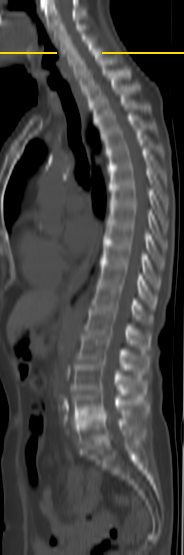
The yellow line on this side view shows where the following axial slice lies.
The line runs through the body of C5.
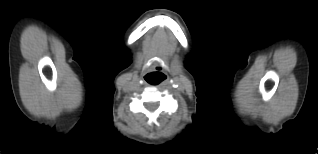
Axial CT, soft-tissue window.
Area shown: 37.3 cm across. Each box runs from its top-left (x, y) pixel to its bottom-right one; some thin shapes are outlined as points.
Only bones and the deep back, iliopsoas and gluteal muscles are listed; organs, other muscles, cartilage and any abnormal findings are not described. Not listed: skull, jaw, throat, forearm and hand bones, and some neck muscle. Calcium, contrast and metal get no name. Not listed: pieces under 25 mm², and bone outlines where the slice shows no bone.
The part of C4 is at (144, 87) to (155, 91). The C5 vertebra is at (130, 91) to (176, 124). Left humerus: (260, 71) to (278, 99). Right humerus at (38, 56) to (55, 89). The left paraspinal muscles (part) are at (161, 119) to (170, 128).